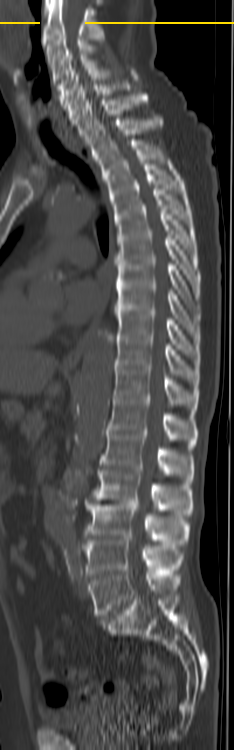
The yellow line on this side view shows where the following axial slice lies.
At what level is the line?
The line crosses the C2 vertebral body.
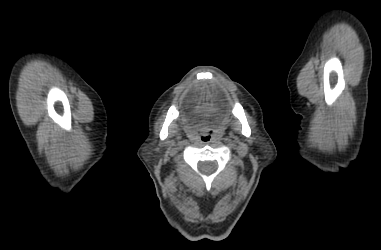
Axial CT, soft-tissue window.
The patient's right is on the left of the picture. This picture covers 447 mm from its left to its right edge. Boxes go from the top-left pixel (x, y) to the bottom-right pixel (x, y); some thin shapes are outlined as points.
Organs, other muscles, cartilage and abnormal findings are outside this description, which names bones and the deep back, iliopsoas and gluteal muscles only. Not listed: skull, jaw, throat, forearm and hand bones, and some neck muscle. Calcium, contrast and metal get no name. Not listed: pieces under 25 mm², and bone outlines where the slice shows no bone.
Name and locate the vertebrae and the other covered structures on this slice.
C2 vertebra: outline (188, 147) (228, 149) (227, 160) (213, 177) (208, 189) (204, 176) (214, 174) (219, 163) (216, 159) (198, 160) (195, 169) (184, 156). Left humerus at (324, 58) to (343, 103). The right humerus is at (48, 88) to (70, 128).